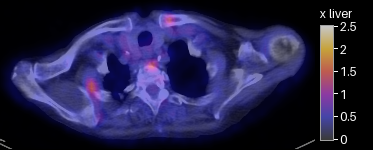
PET/CT with FDG, axial slice; PET fused with CT.
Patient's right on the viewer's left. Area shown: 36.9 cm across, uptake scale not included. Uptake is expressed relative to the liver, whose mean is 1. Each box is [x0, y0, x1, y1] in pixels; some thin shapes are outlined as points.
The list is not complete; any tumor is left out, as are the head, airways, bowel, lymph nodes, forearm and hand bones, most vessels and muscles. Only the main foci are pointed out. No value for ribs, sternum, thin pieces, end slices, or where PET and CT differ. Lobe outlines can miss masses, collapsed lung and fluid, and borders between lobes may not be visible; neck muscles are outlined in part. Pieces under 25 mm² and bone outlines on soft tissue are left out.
The slice passes through the thoracic inlet.
Structures:
Left upper lobe: [168, 42, 206, 96]; mean uptake 0.2 times the liver's
Right upper lobe: [105, 57, 126, 93]
Left thyroid lobe: [147, 27, 163, 48]
Right thyroid lobe: [127, 32, 138, 52]
Left deep back muscles: [160, 103, 182, 124]; mean uptake 0.5 times the liver's
Right deep back muscles: [132, 101, 152, 125]; mean uptake 0.4 times the liver's
Left clavicle: [159, 15, 195, 26]
Right clavicle: outline 125,18 131,22 129,30 107,30 93,35 78,46 66,70 48,78 35,77 35,65 50,64 58,60 93,29; mean uptake 0.4 times the liver's
Left humerus: [268, 35, 297, 60]
Left scapula: outline 244,66 247,72 258,73 261,77 229,100 220,110 219,118 215,118 215,111 236,88 232,69 and [239, 43, 267, 62]
Right scapula: outline 29,69 32,70 39,87 48,96 75,114 81,112 84,104 83,94 77,87 84,89 92,103 95,122 90,125 82,117 79,120 68,119 50,104 30,96 26,90 30,86 25,80
Vertebrae (parts of three levels): [138, 65, 159, 81] and [130, 75, 165, 113] and [162, 91, 180, 104]
Right ribs: [97, 57, 108, 74] and [125, 84, 135, 91] and [95, 91, 110, 101] and [119, 110, 127, 113]
Left ribs: [188, 42, 199, 56] and [206, 64, 216, 76] and [163, 73, 168, 79] and [172, 92, 212, 105]